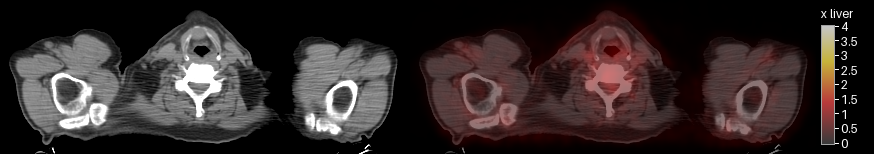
[18F]FDG PET/CT, axial view; left: CT; right: fused PET/CT.
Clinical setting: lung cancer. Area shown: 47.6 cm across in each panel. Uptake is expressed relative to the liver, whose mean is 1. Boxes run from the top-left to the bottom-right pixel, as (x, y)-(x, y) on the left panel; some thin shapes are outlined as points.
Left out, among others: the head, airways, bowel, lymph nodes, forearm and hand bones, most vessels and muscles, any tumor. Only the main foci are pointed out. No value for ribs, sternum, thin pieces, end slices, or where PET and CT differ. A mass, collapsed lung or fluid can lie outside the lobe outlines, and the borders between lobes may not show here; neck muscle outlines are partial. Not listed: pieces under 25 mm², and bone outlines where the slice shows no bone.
Middle of the neck.
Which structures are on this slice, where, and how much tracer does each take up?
Structures:
- Left deep back muscles (part): (207, 101)-(225, 118); mean uptake 0.4 times the liver's
- Right deep back muscles (part): (167, 97)-(190, 116); mean uptake 0.3 times the liver's
- Left clavicle: (307, 115)-(314, 126)
- Right clavicle: (89, 104)-(105, 123); mean uptake 0.5 times the liver's
- Left humerus: (326, 79)-(357, 120); mean uptake 0.3 times the liver's
- Right humerus: (51, 73)-(90, 115); mean uptake 0.3 times the liver's
- Left scapula: (315, 115)-(338, 132)
- Right scapula: (61, 109)-(90, 127); mean uptake 0.5 times the liver's
- Cervical vertebra: outline (179, 65) (186, 70) (190, 66) (195, 69) (209, 66) (213, 71) (221, 69) (219, 75) (224, 79) (220, 89) (209, 93) (201, 101) (203, 112) (199, 116) (196, 115) (194, 99) (186, 91) (176, 88) (177, 79) (173, 75) (178, 73)